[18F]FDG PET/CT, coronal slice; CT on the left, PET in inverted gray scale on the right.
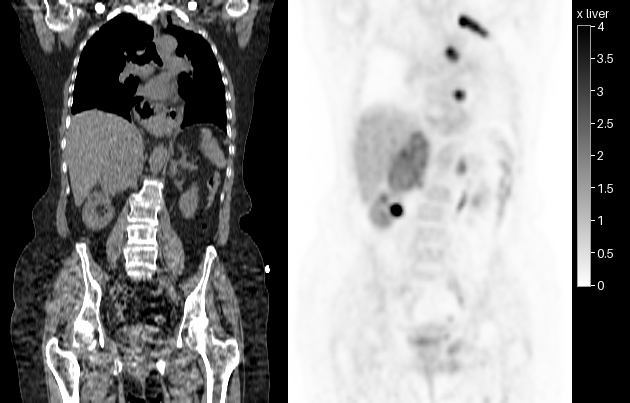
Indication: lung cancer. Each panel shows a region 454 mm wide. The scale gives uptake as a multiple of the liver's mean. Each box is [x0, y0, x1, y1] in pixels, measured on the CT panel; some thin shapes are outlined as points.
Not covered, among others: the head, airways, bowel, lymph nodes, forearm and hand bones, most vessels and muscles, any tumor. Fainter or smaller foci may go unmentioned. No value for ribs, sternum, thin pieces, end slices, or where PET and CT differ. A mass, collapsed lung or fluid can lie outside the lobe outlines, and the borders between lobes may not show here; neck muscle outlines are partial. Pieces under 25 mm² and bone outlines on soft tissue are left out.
The plane lies in the middle of the trunk.
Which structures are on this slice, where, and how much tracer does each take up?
Structures:
Left adrenal gland: [170, 159, 177, 171]
Right adrenal gland: [130, 181, 137, 186]
Left kidney: [179, 181, 198, 218]; mean uptake 1.2 times the liver's
Right kidney: [82, 191, 114, 230]; mean uptake 1.5 times the liver's
Liver: [66, 109, 137, 205]; mean uptake on this slice 1.1 times the whole liver's mean
Left lower lobe: [179, 87, 225, 130]
Right lower lobe: [97, 78, 142, 121]; mean uptake 0.4 times the liver's
Right middle lobe: [114, 69, 118, 80]
Left upper lobe: [166, 16, 224, 99]; mean uptake 0.3 times the liver's
Right upper lobe: [84, 16, 152, 68]; mean uptake 0.3 times the liver's
Pancreas: [181, 162, 197, 168]
Spleen: [199, 128, 225, 168]; mean uptake 0.5 times the liver's
Left atrium: [143, 78, 166, 99]; mean uptake 0.8 times the liver's
Aorta: [149, 144, 167, 171] and [161, 34, 177, 52]; mean uptake 0.8 times the liver's
Left iliac vein: [157, 272, 175, 299]; mean uptake 0.8 times the liver's
Pulmonary artery: [167, 56, 181, 68] and [130, 69, 151, 74]; mean uptake 0.7 times the liver's
Right gluteus maximus: [48, 303, 50, 311]
Left gluteus medius: [212, 259, 237, 333]; mean uptake 0.2 times the liver's
Right gluteus medius: [49, 250, 80, 336]; mean uptake 0.3 times the liver's
Left gluteus minimus: [204, 284, 224, 336]; mean uptake 0.2 times the liver's
Right gluteus minimus: outline 81,287 83,299 77,312 77,318 74,319 69,333 66,333 64,336 67,322 74,311
Left psoas: [160, 209, 182, 274]; mean uptake 0.2 times the liver's
Left iliopsoas: [184, 266, 202, 296]
Right psoas: [106, 203, 127, 261]; mean uptake 0.3 times the liver's
Right iliacus: [91, 262, 103, 283]
Left ilium and acetabulum: outline 208,247 213,247 216,253 211,262 203,294 205,318 208,324 207,327 194,327 193,330 186,330 181,337 181,346 177,346 179,331 184,318 184,306 187,297 193,293 203,277; mean uptake 0.4 times the liver's
Left inferior pubic (ischiopubic) ramus: [156, 359, 165, 374]
Right ilium and acetabulum: [75, 244, 103, 346]; mean uptake 0.5 times the liver's
Right inferior pubic (ischiopubic) ramus: [113, 359, 121, 374]
Right acetabulum: [92, 341, 96, 346]
Sacrum: [127, 269, 150, 277]
Left clavicle: [189, 3, 195, 8]
Right clavicle: [95, 3, 103, 11]
Left femur: [187, 325, 238, 402]; mean uptake 0.2 times the liver's
Right femur: [45, 337, 80, 402] and [73, 328, 93, 349]; mean uptake 0.3 times the liver's
Left humerus: [226, 0, 247, 15]; mean uptake 0.2 times the liver's
Right humerus: [44, 0, 73, 30]; mean uptake 0.3 times the liver's
Right scapula: [78, 9, 81, 15]
Vertebrae (parts of five levels): [136, 3, 157, 18] and [137, 181, 161, 202] and [127, 200, 158, 224] and [127, 225, 156, 243] and [124, 247, 156, 268]; mean uptake 0.6 times the liver's
Right ribs: [126, 6, 135, 15] and [108, 9, 119, 21] and [89, 28, 96, 33] and [80, 41, 85, 49] and [74, 56, 78, 65] and [72, 72, 75, 80] and [70, 84, 73, 93] and [68, 97, 71, 105] and [67, 116, 69, 127] and [61, 141, 64, 149] and [63, 162, 65, 171] and [67, 187, 69, 193]
Left ribs: [159, 6, 170, 11] and [176, 9, 188, 21] and [199, 31, 206, 36] and [212, 47, 216, 55] and [219, 62, 222, 71] and [223, 78, 226, 83] and [225, 94, 229, 99] and [227, 109, 230, 118] and [227, 125, 230, 136] and [229, 147, 233, 152] and [227, 169, 230, 174] and [221, 194, 223, 199]
Increased uptake in or close to the right kidney lies at [94, 197, 97, 202] and [101, 203, 115, 218]; brightest of these: peak above 4 times the liver's mean, the top of the scale.
Focal uptake in the chest, left of the midline, next to the left upper lobe and a left rib, at [170, 16, 199, 36]: peak above 4 times the liver's mean, the top of the scale. A focus of increased uptake lies in the chest, left of the midline, next to the aorta and the pulmonary artery, at [157, 47, 171, 61]; peak above 4 times the liver's mean, the top of the scale. There is a focus of increased uptake in the chest, left of the midline, next to the left atrium and the left lower lobe (peak uptake 3.9 times the liver's mean), at [166, 91, 177, 102]. A focus of increased uptake lies in the left adrenal gland, at [173, 166, 175, 171]; peak uptake 2.1 times the liver's mean.
There is also increased uptake at [108, 141, 137, 186], [132, 159, 136, 168], [125, 134, 131, 140] and [102, 172, 104, 180] (highest among them: peak uptake 2.7 times the liver's mean).